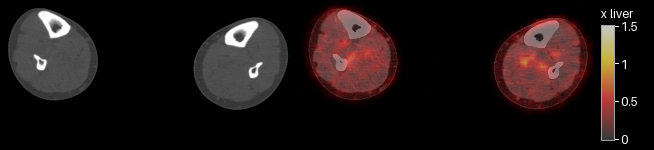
PET/CT with FDG, transverse slice (bone window); left: CT; right: fused PET/CT.
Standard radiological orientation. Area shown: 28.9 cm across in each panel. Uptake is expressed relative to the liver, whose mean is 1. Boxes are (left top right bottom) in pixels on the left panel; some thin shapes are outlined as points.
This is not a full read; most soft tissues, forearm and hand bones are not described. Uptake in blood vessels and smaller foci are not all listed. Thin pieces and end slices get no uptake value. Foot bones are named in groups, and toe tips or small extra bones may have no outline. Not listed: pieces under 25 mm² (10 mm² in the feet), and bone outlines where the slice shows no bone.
Lower legs.
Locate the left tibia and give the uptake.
At (224 20 258 47); about 0.1 x liver.
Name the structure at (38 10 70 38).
Right tibia, about 0.1 x liver.
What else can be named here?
Right fibula: (33 54 46 70)
Left fibula: (248 62 262 78)